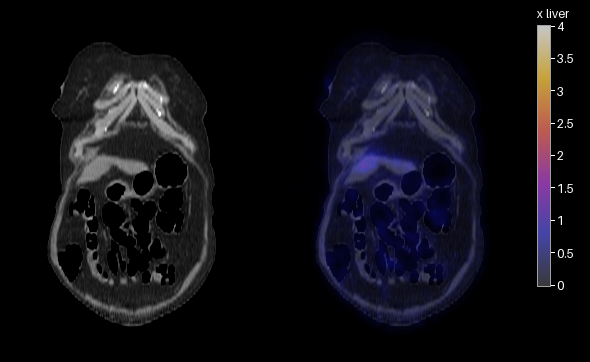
PET/CT with FDG, coronal view; CT on the left, PET fused with CT on the right.
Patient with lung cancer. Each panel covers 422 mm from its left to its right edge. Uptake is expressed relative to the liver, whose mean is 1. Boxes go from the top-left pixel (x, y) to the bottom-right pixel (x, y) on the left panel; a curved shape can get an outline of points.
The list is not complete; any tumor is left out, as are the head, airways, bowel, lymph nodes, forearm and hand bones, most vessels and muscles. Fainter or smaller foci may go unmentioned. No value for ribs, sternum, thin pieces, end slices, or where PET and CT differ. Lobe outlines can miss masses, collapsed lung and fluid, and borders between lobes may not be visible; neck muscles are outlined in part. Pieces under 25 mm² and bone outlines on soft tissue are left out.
The plane lies in the front part of the trunk.
Anatomy and uptake:
- Liver: (77, 156) to (147, 183); mean uptake on this slice 0.7 times the whole liver's mean
- Stomach: (133, 153) to (188, 199) and (105, 184) to (131, 199); mean uptake 0.2 times the liver's
- Sternum: (130, 81) to (145, 93)